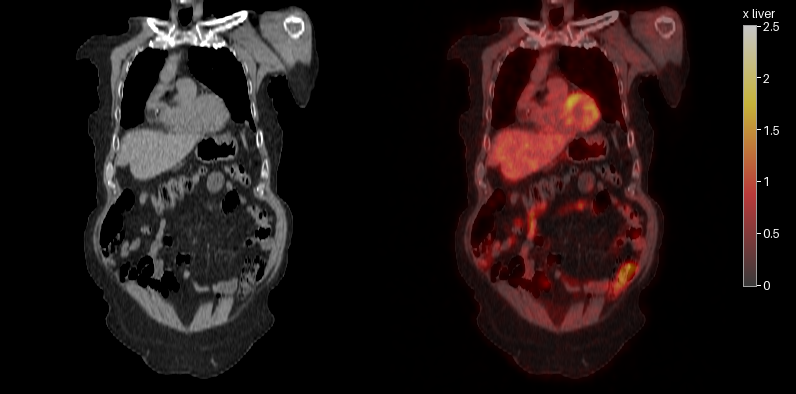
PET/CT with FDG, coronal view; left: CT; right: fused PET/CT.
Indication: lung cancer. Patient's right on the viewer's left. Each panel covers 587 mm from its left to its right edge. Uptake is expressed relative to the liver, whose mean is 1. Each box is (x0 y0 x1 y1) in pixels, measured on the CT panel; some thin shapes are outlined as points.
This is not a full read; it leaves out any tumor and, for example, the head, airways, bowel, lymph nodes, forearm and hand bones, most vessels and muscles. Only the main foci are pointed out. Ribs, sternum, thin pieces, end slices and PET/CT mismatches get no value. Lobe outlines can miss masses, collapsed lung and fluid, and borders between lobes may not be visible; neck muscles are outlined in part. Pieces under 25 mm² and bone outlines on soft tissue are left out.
The plane lies in the front part of the trunk.
| Structure | Location | Uptake |
|---|---|---|
| liver | (116 131 201 180) | mean uptake on this slice 0.9 times the whole liver's mean |
| middle lobe of the right lung | (122 91 148 127) | about 0.1 x liver |
| upper lobe of the left lung | (189 47 253 127) | about 0.2 x liver |
| upper lobe of the right lung | (124 50 165 96) | about 0.2 x liver |
| stomach with its contents | (194 138 236 162) | about 0.4 x liver |
| heart muscle | (190 94 228 130) | about 1.2 x liver |
| right atrium | (147 88 159 108) | - |
| left ventricle | (199 100 222 127) | about 0.9 x liver |
| right ventricle | (160 88 204 133) | about 0.7 x liver |
| aorta | (160 56 176 83) | - |
| pulmonary artery | (177 78 195 90) | about 0.6 x liver |
| left clavicle | (196 13 246 40) | about 0.3 x liver |
| right clavicle | (149 19 173 37) | about 0.4 x liver |
| left humerus | (284 16 303 37) | about 0.3 x liver |
| sternum | (166 31 199 46) | - |
| right ribs | (136 50 141 55) and (126 63 130 71) and (119 84 123 96) and (115 109 119 118) and (113 134 118 149) | - |
| left ribs | (218 41 224 46) and (230 50 236 55) and (242 66 247 71) and (248 81 250 93) and (251 106 254 115) and (257 131 261 146) and (262 159 267 168) | - |